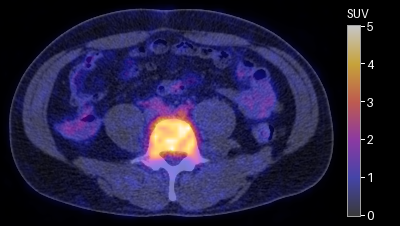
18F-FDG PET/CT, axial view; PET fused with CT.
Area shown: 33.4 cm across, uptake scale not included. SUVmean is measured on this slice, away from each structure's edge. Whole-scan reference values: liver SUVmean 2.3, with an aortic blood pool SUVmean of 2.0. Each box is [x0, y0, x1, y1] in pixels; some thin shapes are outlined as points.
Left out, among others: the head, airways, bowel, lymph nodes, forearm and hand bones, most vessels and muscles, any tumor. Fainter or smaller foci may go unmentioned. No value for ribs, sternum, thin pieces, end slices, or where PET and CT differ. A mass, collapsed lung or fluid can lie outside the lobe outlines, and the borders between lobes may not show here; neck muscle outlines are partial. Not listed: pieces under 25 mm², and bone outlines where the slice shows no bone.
The slice passes through the abdomen.
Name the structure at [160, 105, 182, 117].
Left common iliac vein.
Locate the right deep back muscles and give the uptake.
At [103, 167, 166, 206]; SUVmean 0.6.
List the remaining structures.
Right common iliac vein: [144, 107, 157, 120]
Right psoas: [106, 105, 145, 149]; SUVmean 0.6
Vertebra: outline 171,119 190,127 198,154 206,159 192,169 176,173 173,200 170,198 170,173 166,169 161,166 153,169 143,161 131,163 147,152 151,133 157,124; SUVmean 3.8
Right common iliac artery: [149, 98, 163, 109]
Left common iliac artery: [178, 104, 188, 115]
Left deep back muscles: [178, 164, 245, 207]; SUVmean 0.6
Left psoas: [193, 101, 232, 152]; SUVmean 0.7